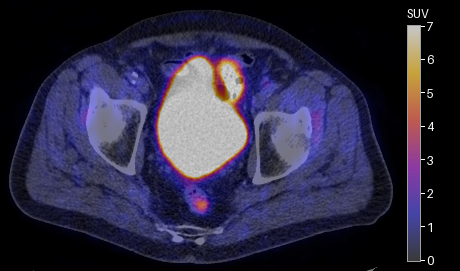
[18F]FDG PET/CT, axial slice; PET fused with CT.
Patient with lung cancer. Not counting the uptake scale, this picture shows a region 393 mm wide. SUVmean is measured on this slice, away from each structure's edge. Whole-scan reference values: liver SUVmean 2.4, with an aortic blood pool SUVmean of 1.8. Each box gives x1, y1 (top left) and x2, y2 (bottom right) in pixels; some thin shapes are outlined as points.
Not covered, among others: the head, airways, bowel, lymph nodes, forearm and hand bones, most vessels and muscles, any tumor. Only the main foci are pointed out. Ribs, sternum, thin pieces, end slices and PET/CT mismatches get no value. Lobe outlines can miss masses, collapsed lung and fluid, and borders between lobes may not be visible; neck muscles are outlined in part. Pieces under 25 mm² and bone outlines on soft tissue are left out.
The slice passes through the pelvis.
Outlined structures:
- Urinary bladder: x1=157 y1=81 x2=246 y2=176; peak over SUV 7, where the scale ends
- Left external iliac or femoral artery: x1=262 y1=84 x2=277 y2=97
- Right external iliac or femoral artery: x1=128 y1=72 x2=138 y2=83
- Left external iliac or femoral vein: x1=253 y1=92 x2=266 y2=106
- Right external iliac or femoral vein: x1=136 y1=78 x2=149 y2=92
- Left gluteus maximus: outline 364,169 369,175 369,194 358,208 288,221 243,240 231,240 225,235 230,225 250,210 288,195 311,195 338,189 354,181; SUVmean about 0.6
- Right gluteus maximus: outline 38,150 47,166 62,178 134,205 154,225 157,235 147,237 118,228 100,218 36,197 31,192 28,176; SUVmean about 0.6
- Left gluteus medius: x1=313 y1=108 x2=363 y2=188; SUVmean about 0.8
- Right gluteus medius: x1=38 y1=93 x2=75 y2=171; SUVmean about 0.8
- Left gluteus minimus: outline 333,105 337,107 337,114 331,151 314,174 295,180 316,151 330,123; SUVmean about 0.8
- Right gluteus minimus: outline 70,90 75,96 78,118 98,160 85,157 68,134 65,105; SUVmean about 0.8
- Left iliopsoas: x1=267 y1=78 x2=321 y2=109; SUVmean about 1.0
- Right iliopsoas: x1=85 y1=62 x2=135 y2=98; SUVmean about 0.8
- Left ilium and acetabulum: x1=253 y1=107 x2=311 y2=183; SUVmean about 0.4
- Right ilium and acetabulum: x1=87 y1=87 x2=146 y2=174; SUVmean about 0.5
- Sacrum: x1=156 y1=224 x2=221 y2=244; SUVmean about 0.5
- Left femur: x1=290 y1=135 x2=300 y2=146
On PET there is increased uptake at x1=157 y1=56 x2=247 y2=179, in or next to the urinary bladder (peak over SUV 7, where the scale ends).
There is increased uptake at x1=198 y1=202 x2=204 y2=207 (peak SUV 4.7 in this picture).